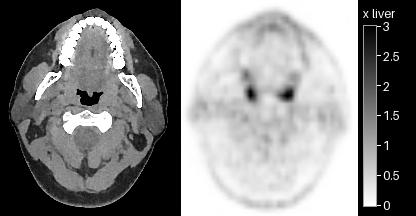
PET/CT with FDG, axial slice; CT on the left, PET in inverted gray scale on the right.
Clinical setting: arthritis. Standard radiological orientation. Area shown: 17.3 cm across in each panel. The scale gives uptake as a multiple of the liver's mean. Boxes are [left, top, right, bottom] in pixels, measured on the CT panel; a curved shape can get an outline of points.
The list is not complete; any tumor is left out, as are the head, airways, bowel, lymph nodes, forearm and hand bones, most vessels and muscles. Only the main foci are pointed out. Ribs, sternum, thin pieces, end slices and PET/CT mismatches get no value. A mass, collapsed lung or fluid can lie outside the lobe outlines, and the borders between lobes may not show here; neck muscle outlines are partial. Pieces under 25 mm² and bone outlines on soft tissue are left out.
Level of the upper cervical spine.
| Structure | Location | Uptake |
|---|---|---|
| cervical vertebra | [62, 109, 111, 134] | about 0.7 x liver |
There is a focus of increased uptake at the level of the upper neck, left of the midline, in front of the spine (peak above the display maximum of 3 x liver), at [96, 86, 113, 101]. A focus of increased uptake lies at the level of the upper neck, right of the midline, in front of the spine, at [64, 84, 76, 102]; peak above the display maximum of 3 x liver. A focus of increased uptake lies at the level of the upper neck, right of the midline, in front of the spine, at [63, 71, 68, 79]; up to 1.8 x liver.